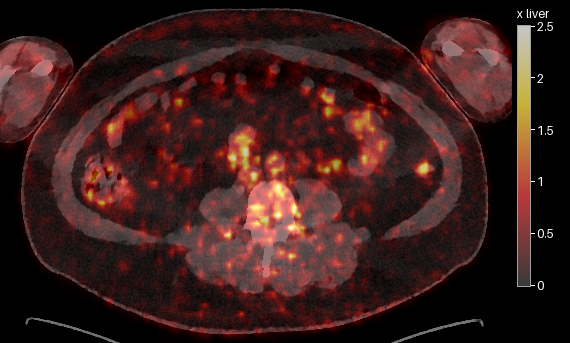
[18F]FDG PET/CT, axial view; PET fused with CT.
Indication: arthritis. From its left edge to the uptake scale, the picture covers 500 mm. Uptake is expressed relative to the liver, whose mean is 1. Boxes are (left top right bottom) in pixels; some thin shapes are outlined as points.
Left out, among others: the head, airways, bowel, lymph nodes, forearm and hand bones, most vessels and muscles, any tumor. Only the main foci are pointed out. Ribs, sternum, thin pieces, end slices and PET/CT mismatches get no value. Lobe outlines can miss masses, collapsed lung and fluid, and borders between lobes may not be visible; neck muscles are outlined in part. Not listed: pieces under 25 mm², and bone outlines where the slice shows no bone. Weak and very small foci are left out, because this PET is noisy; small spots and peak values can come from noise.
The slice passes through the abdomen.
[{"structure": "aorta", "location": "(267 154 283 171)", "uptake": "about 0.9 x liver"}, {"structure": "IVC", "location": "(242 166 258 176)"}, {"structure": "left paraspinal muscles", "location": "(274 236 351 291)", "uptake": "about 0.4 x liver"}, {"structure": "right paraspinal muscles", "location": "(191 236 260 289)", "uptake": "about 0.3 x liver"}, {"structure": "left psoas muscle", "location": "(297 182 337 223)", "uptake": "about 0.3 x liver"}, {"structure": "right psoas muscle", "location": "(203 187 245 223)", "uptake": "about 0.2 x liver"}, {"structure": "vertebra", "location": "(249 181 294 220) and outline 250,224 261,227 265,232 291,227 284,239 274,240 269,257 269,274 266,277 264,243 260,237 253,239", "uptake": "about 1.0 x liver"}]